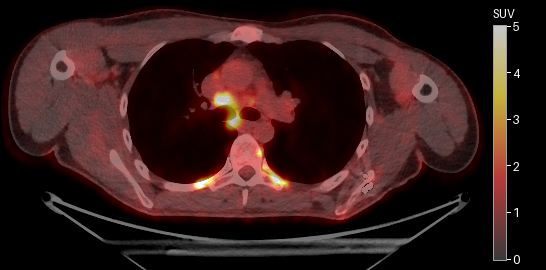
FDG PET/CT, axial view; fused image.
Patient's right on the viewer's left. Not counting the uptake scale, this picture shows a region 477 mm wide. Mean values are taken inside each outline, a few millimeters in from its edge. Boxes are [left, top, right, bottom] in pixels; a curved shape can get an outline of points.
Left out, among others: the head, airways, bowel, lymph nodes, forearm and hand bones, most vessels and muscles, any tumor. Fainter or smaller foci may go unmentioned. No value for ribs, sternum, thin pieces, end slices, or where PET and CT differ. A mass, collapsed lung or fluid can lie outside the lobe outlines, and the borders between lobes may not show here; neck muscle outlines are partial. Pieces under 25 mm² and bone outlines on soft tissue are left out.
The slice passes through the chest.
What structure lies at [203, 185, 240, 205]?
Right deep back muscles, SUVmean 0.8.
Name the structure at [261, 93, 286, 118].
Pulmonary artery.
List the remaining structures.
Aorta: [221, 60, 251, 89] and [252, 120, 274, 142]; SUVmean 1.2
Left ribs: [325, 43, 344, 58] and [360, 74, 369, 89] and [366, 108, 372, 124] and [357, 141, 366, 157] and [262, 160, 268, 169] and [316, 171, 346, 190]
Right humerus: [50, 51, 73, 79]; SUVmean 0.5
Left scapula: outline 369,170 373,172 371,188 367,192 360,192 343,212 337,213 337,208 347,202 362,181 363,175
Left deep back muscles: [250, 187, 285, 204]; SUVmean 0.8
Left upper lobe: [249, 40, 365, 149]; SUVmean 0.3
Right scapula: outline 111,150 118,154 151,202 151,206 143,204 127,177 112,162
Right upper lobe: [127, 40, 233, 176]; SUVmean 0.3
Vertebrae (parts of two levels): outline 242,136 256,142 261,156 260,170 276,179 281,188 260,182 248,184 255,174 255,169 249,164 237,170 245,184 230,182 214,190 210,187 232,170 231,148 and [243, 190, 247, 202]; SUVmean 1.5
Left humerus: [413, 74, 437, 102]; SUVmean 0.3
Right ribs: [140, 44, 161, 67] and [120, 96, 126, 117] and [123, 131, 131, 151] and outline 227,159 230,163 229,170 204,187 182,190 168,188 165,185 171,183 189,185 207,180 222,169 and [135, 162, 148, 179]
Sternum: [228, 26, 264, 41]
Right lower lobe: [163, 123, 236, 182]; SUVmean 0.4
Left lower lobe: [264, 122, 353, 182]; SUVmean 0.3
Focal uptake at the edge of a right rib, at [195, 176, 212, 188]: peak above SUV 5, the top of the scale. There is a focus of increased uptake in the chest, left of the midline, next to the spine and the left lower lobe (peak above SUV 5, the top of the scale), at [262, 166, 288, 186]. Focal uptake in the chest, right of the midline, next to the right lower lobe, at [213, 92, 241, 129]: peak above SUV 5, the top of the scale. At the edge of a vertebra, degenerative change or muscle can take up FDG; infection, inflammation or a tumor can look the same.